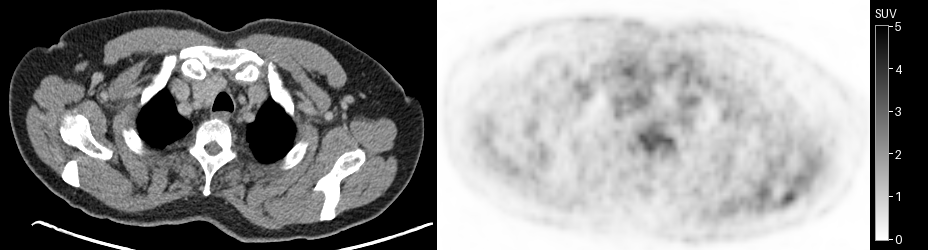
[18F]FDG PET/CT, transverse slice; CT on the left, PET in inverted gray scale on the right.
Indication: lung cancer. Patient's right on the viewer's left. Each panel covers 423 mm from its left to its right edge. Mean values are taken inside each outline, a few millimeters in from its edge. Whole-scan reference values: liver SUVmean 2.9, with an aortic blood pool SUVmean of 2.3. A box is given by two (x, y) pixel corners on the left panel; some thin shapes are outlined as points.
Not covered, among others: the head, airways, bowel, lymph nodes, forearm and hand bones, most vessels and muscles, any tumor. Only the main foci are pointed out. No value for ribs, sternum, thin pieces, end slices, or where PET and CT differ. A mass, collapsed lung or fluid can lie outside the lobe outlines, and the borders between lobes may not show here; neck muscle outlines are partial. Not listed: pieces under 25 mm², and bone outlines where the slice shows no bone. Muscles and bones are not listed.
Level of the thoracic inlet.
Upper lobe of the left lung (248, 100)-(293, 161): mean SUV 0.8, well below the liver. The upper lobe of the right lung is at (139, 90)-(190, 146), mean SUV 0.7, well below the liver. Left lobe of the thyroid at (213, 78)-(226, 99). Right lobe of the thyroid at (197, 81)-(212, 104).